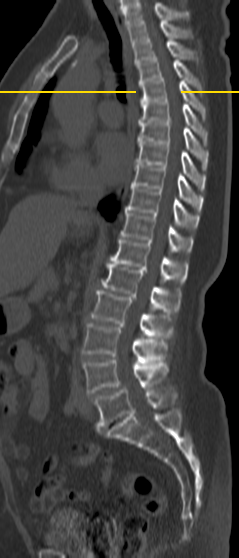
Sagittal CT along the spine; the yellow line, broken over the vertebra, marks the level of the next picture.
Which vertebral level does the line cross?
The line crosses the T5 vertebral body.
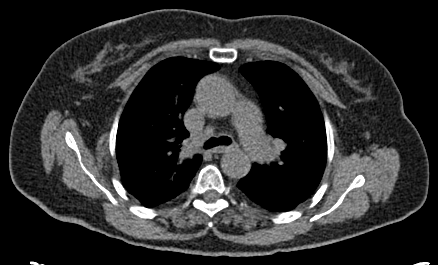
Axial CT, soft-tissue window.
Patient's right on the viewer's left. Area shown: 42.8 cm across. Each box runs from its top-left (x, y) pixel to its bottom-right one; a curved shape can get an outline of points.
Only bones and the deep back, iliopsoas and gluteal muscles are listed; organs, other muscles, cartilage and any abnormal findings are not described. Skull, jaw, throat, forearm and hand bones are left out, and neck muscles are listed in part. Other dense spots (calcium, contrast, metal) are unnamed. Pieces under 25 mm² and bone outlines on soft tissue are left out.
| Structure | Location |
|---|---|
| T5 vertebra | (195, 165) to (224, 193) and (194, 200) to (227, 215) |
| left 3rd rib | (326, 117) to (333, 161) |
| left 4th rib | (309, 185) to (325, 207) |
| left 5th rib | (272, 213) to (299, 222) |
| right 3rd rib | (109, 119) to (117, 155) |
| right 4th rib | (114, 180) to (127, 199) |
| right 5th rib | (132, 208) to (156, 218) |
| sternum | (210, 48) to (236, 62) |
| left scapula | (311, 175) to (364, 220) |
| right scapula | outline (68, 132) (76, 144) (84, 167) (109, 192) (116, 203) (82, 168) (77, 153) (66, 141) |
| left deep back muscles | (217, 209) to (253, 230) |
| right deep back muscles | (171, 209) to (205, 230) |